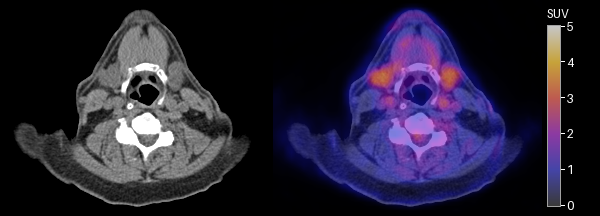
[18F]FDG PET/CT, axial view; CT on the left, PET fused with CT on the right.
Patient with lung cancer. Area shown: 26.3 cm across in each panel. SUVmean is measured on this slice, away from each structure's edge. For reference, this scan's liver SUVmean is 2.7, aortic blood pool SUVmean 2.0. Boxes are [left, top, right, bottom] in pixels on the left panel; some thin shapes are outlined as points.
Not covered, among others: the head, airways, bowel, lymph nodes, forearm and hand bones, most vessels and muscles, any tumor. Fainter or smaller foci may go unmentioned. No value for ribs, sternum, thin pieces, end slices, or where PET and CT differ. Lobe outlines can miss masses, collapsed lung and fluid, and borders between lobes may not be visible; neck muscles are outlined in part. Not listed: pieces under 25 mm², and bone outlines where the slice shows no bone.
Level of the middle cervical spine.
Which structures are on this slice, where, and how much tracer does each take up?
Outlined structures:
- Cervical vertebrae (parts of two levels): [133, 112, 158, 133] and outline 122,122 126,122 126,127 131,129 133,123 135,125 139,131 132,129 136,141 145,148 152,146 162,132 172,132 172,141 170,144 157,145 145,158 138,145 125,142 124,138 117,138 116,131 and [153, 125, 159, 133]; SUVmean 1.4